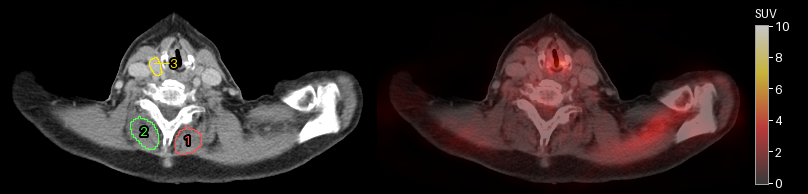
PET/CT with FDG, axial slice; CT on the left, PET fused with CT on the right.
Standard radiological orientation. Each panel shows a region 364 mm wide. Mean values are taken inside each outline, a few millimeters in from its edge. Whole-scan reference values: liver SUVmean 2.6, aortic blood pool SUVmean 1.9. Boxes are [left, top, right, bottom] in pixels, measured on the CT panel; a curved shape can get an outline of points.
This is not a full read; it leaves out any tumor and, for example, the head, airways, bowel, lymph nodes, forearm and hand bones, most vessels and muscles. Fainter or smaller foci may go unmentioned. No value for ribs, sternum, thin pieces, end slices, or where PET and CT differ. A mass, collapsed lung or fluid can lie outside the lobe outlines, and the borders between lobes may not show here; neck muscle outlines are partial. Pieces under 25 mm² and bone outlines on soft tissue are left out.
Level of the lower cervical spine.
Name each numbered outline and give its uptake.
1: left deep back muscles (part), SUVmean 1.0
2: right deep back muscles (part), SUVmean 0.9
3: right thyroid lobe
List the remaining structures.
Left clavicle: [283, 87, 316, 109]; SUVmean 1.8
Left scapula: [298, 85, 339, 142]; SUVmean 1.1
Cervical vertebrae (parts of two levels): [144, 81, 194, 103] and outline 141,99 152,102 167,121 172,121 188,106 204,109 193,112 189,121 182,121 165,148 164,133 150,112 139,105; SUVmean 1.7
There is a focus of increased uptake in the lower neck, left of the midline, in front of the spine (peak SUV 4.6 in this picture), at [170, 59, 188, 67]. A focus of increased uptake lies in the left arm or shoulder, at [274, 122, 286, 132]; peak SUV 3.8 in this picture. A focus of increased uptake lies in the left arm or shoulder, at [266, 133, 271, 138]; peak SUV 3.7 in this picture.